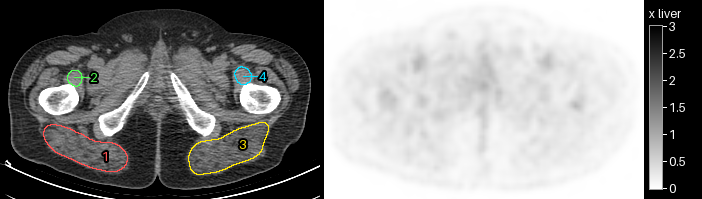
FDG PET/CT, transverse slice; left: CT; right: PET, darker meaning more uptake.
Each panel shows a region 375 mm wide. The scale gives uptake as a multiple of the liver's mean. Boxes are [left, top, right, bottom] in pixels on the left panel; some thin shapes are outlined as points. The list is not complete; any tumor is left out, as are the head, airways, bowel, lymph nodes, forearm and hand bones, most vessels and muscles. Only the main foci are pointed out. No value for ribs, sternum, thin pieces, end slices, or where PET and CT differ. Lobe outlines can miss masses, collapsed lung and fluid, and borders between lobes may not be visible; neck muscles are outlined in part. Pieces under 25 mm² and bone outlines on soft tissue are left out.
The slice passes through the pelvis.
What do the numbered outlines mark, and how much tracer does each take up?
1: right gluteus maximus, mean uptake 0.3 times the liver's
2: right iliopsoas
3: left gluteus maximus, mean uptake 0.2 times the liver's
4: left iliopsoas, mean uptake 0.3 times the liver's
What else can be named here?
Left inferior pubic (ischiopubic) ramus and ischium: outline 170,72 179,79 196,106 213,116 214,125 209,134 201,134 188,122 177,98; mean uptake 0.3 times the liver's
Right inferior pubic (ischiopubic) ramus and ischium: outline 147,72 147,80 127,112 121,128 111,135 104,134 100,128 99,117 118,108; mean uptake 0.4 times the liver's
Left femur: [240, 83, 280, 113]; mean uptake 0.3 times the liver's
Right femur: [39, 84, 78, 115]; mean uptake 0.5 times the liver's